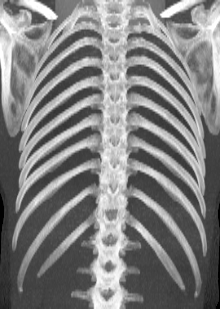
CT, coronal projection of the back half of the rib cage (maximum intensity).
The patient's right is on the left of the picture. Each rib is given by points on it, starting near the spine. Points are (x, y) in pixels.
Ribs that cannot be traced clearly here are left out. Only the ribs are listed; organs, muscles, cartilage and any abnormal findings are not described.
Right rib 1: (84, 5)
Left rib 1: (142, 7)
Right rib 2: (85, 16)
Left rib 2: (143, 17) (164, 29)
Right rib 3: (85, 25) (63, 37) (43, 59)
Left rib 3: (143, 27) (164, 38)
Right rib 4: (85, 41) (63, 54) (43, 73)
Left rib 4: (143, 42) (164, 56) (185, 78)
Right rib 5: (85, 61) (64, 73) (43, 92)
Left rib 5: (143, 60) (164, 73) (185, 96)
Right rib 6: (85, 83) (64, 96) (43, 112)
Left rib 6: (143, 80) (164, 93) (185, 113)
Right rib 7: (85, 103) (64, 115) (43, 132)
Left rib 7: (143, 101) (164, 114) (185, 132)
Right rib 8: (85, 123) (64, 136) (43, 151)
Left rib 8: (143, 122) (164, 135) (184, 152)
Right rib 9: (85, 143) (64, 155) (42, 170)
Left rib 9: (143, 145) (163, 158) (184, 174)
Right rib 10: (84, 166) (62, 179) (41, 197)
Left rib 10: (142, 167) (163, 180) (182, 199)
Right rib 11: (82, 194) (60, 213) (38, 240)
Left rib 11: (141, 195) (160, 212) (180, 237)
Right rib 12: (80, 229) (59, 250) (38, 275)
Left rib 12: (139, 227) (159, 250) (178, 279)